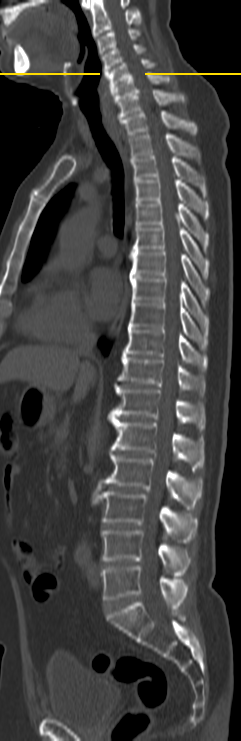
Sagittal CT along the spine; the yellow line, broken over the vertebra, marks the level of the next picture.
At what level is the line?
The line crosses the C5 vertebral body.
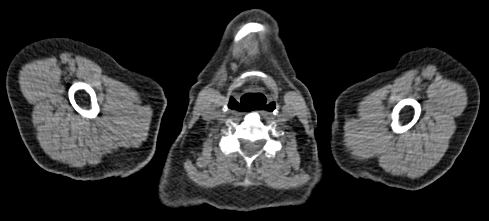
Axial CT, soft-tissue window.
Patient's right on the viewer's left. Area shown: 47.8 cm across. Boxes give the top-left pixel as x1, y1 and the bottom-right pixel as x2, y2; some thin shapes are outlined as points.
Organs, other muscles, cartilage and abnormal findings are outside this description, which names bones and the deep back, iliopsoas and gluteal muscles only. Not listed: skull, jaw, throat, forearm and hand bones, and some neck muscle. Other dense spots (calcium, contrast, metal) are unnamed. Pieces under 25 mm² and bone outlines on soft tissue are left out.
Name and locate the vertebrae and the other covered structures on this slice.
C5 vertebra: x1=223 y1=120 x2=282 y2=140 and x1=264 y1=143 x2=280 y2=151 and x1=222 y1=145 x2=237 y2=152. Part of C6 at x1=220 y1=136 x2=237 y2=146 and x1=246 y1=156 x2=254 y2=163 and x1=268 y1=141 x2=276 y2=145. The left humerus is at x1=392 y1=98 x2=420 y2=132. Right humerus at x1=68 y1=81 x2=98 y2=117. The left deep back muscles (part) are at x1=257 y1=158 x2=277 y2=179. Right deep back muscles (part): x1=212 y1=158 x2=236 y2=176.